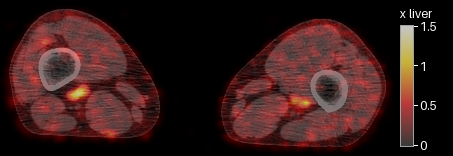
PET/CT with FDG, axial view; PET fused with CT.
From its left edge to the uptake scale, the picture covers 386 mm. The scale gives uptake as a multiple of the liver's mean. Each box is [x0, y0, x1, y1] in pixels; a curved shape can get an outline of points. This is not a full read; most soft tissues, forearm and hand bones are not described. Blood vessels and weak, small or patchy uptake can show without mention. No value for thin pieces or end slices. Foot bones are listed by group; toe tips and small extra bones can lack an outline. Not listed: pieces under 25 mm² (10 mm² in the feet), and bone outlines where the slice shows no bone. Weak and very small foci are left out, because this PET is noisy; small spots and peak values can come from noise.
Thigh level.
[{"structure": "left femur", "location": "[310, 69, 347, 112]", "uptake": "mean uptake 0.1 times the liver's"}, {"structure": "right femur", "location": "[38, 48, 80, 90]", "uptake": "mean uptake 0.1 times the liver's"}]